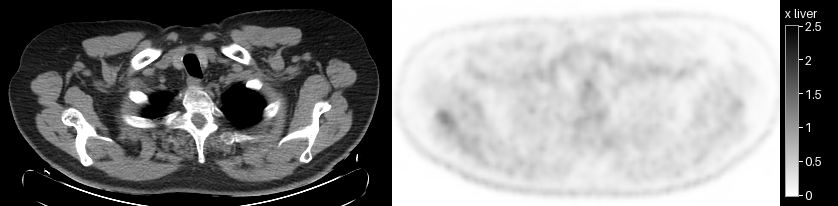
FDG PET/CT, axial slice; CT on the left, PET in inverted gray scale on the right.
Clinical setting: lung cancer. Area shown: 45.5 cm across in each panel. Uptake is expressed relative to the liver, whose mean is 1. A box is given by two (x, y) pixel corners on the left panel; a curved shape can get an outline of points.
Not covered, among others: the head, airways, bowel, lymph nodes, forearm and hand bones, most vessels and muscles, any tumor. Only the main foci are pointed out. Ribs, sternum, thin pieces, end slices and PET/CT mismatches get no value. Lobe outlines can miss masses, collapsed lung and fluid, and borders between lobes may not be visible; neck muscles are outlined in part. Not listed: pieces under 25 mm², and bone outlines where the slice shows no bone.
Lower neck and top of the chest.
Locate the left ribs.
At (247, 80)-(260, 89) and (263, 101)-(279, 117) and (213, 106)-(217, 113) and (232, 135)-(253, 139).
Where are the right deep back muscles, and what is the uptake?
At (164, 130)-(194, 157); mean uptake 0.5 times the liver's.
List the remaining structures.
Left thyroid lobe: (192, 46)-(207, 67)
Left deep back muscles: (206, 132)-(231, 158); mean uptake 0.5 times the liver's
Left upper lobe: (222, 85)-(263, 128); mean uptake 0.3 times the liver's
Left scapula: outline (320, 100) (327, 101) (330, 107) (318, 118) (318, 132) (310, 149) (310, 158) (304, 161) (301, 156) (308, 141) (302, 137) (283, 140) (310, 123) (313, 107); mean uptake 0.3 times the liver's
Right scapula: (62, 108)-(99, 164); mean uptake 0.5 times the liver's
Right clavicle: (131, 49)-(159, 70); mean uptake 0.4 times the liver's
Vertebrae (parts of three levels): (183, 89)-(212, 110) and outline (206, 108) (210, 111) (216, 129) (202, 142) (203, 161) (200, 162) (193, 135) (183, 128) (168, 128) (168, 124) (188, 111) (194, 111) (189, 119) (197, 129) (201, 129) (207, 119) (196, 111) and (221, 134)-(232, 143); mean uptake 0.6 times the liver's
Right ribs: (129, 90)-(147, 103) and (164, 112)-(182, 124) and (124, 116)-(153, 127)
Right upper lobe: (150, 93)-(170, 109) and (144, 108)-(162, 118)
Right thyroid lobe: (172, 46)-(187, 68)
Left clavicle: (224, 45)-(251, 64); mean uptake 0.2 times the liver's